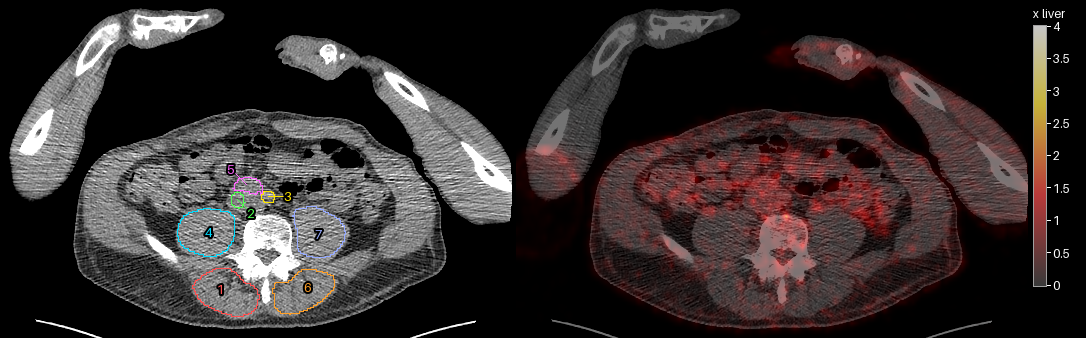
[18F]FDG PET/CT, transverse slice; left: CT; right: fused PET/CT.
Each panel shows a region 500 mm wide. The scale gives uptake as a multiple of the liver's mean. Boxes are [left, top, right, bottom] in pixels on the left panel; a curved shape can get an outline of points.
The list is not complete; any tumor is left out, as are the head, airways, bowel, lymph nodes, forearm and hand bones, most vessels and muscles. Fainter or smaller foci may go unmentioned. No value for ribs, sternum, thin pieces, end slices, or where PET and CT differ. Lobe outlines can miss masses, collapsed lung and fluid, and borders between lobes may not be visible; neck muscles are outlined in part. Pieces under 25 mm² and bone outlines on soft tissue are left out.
Level of the iliac crests.
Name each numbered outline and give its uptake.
1: right deep back muscles, mean uptake 0.2 times the liver's
2: right common iliac vein
3: left common iliac artery
4: right psoas, mean uptake 0.2 times the liver's
5: right common iliac artery, mean uptake 0.8 times the liver's
6: left deep back muscles, mean uptake 0.1 times the liver's
7: left psoas, mean uptake 0.2 times the liver's
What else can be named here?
Right ilium: outline 144,231 148,231 170,249 179,258 180,264 167,261 155,251 146,241
Vertebrae (parts of two levels): [229, 214, 299, 279] and [251, 266, 259, 276] and [274, 268, 282, 276] and [261, 282, 270, 302]; mean uptake 0.6 times the liver's